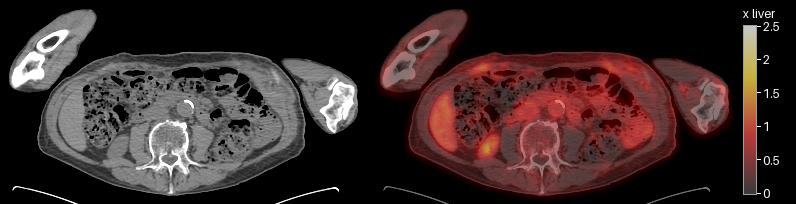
[18F]FDG PET/CT, axial slice; left: CT; right: fused PET/CT.
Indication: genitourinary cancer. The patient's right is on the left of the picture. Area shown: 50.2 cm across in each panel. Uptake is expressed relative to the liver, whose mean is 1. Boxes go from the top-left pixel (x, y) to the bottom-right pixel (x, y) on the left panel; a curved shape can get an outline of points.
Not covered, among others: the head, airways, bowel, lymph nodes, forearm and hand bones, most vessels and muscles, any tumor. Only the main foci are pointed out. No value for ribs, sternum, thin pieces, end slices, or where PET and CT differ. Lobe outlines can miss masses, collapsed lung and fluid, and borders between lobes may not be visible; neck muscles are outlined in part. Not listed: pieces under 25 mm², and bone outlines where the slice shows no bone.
Abdominal level.
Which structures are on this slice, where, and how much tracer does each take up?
The right kidney is at (106, 136) to (127, 157), mean uptake 1.2 times the liver's. The liver is at (58, 86) to (86, 151), mean uptake on this slice 1.0 times the whole liver's mean. Aorta, (175, 101) to (192, 116), mean uptake 0.8 times the liver's. Inferior vena cava, (151, 107) to (168, 118), mean uptake 0.8 times the liver's. Left deep back muscles, (175, 168) to (219, 190), mean uptake 0.2 times the liver's. The right deep back muscles are at (116, 171) to (168, 190), mean uptake 0.3 times the liver's. Left psoas, (193, 126) to (211, 159), mean uptake 0.2 times the liver's. The right psoas is at (129, 125) to (148, 161), mean uptake 0.2 times the liver's. Left humerus, (320, 82) to (353, 131), mean uptake 0.2 times the liver's. Vertebra, (137, 121) to (202, 175) and (170, 184) to (172, 193), mean uptake 0.5 times the liver's.